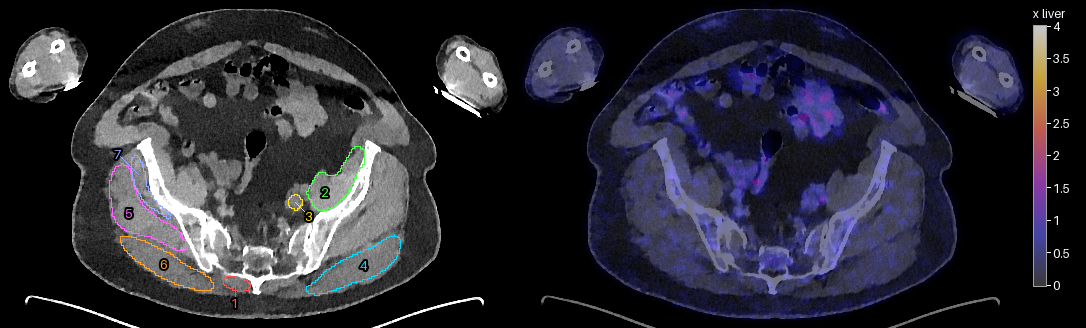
18F-FDG PET/CT, transverse slice; CT on the left, PET fused with CT on the right.
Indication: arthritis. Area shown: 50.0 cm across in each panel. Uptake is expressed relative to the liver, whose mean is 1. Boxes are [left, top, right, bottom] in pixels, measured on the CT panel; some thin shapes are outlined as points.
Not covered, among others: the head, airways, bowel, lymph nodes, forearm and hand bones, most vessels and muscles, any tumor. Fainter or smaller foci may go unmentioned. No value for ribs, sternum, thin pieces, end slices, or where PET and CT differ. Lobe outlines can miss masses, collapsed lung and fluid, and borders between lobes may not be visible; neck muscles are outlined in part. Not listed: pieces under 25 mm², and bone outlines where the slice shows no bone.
Pelvis.
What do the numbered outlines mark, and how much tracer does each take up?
1: right deep back muscles, mean uptake 0.2 times the liver's
2: left iliopsoas, mean uptake 0.2 times the liver's
3: left iliac vein
4: left gluteus maximus, mean uptake 0.3 times the liver's
5: right gluteus medius, mean uptake 0.3 times the liver's
6: right gluteus maximus, mean uptake 0.3 times the liver's
7: right gluteus minimus, mean uptake 0.3 times the liver's
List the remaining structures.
Left iliac artery: [300, 185, 307, 193]
Right iliac artery: [208, 182, 214, 188]
Right iliac vein: [215, 188, 225, 201]
Left deep back muscles: [266, 282, 285, 291]
Left gluteus medius: outline 391,162 397,163 404,171 399,218 367,241 339,255 332,255 331,246 335,239 377,201; mean uptake 0.3 times the liver's
Left gluteus minimus: outline 377,155 384,157 385,167 376,198 354,218 346,219 346,215 365,198 372,163; mean uptake 0.2 times the liver's
Right iliopsoas: [157, 154, 205, 205]; mean uptake 0.3 times the liver's
Left ilium: outline 367,141 374,142 380,150 370,164 366,193 360,203 340,220 320,264 311,272 302,273 310,235 308,228 319,213 334,207 347,195 361,169; mean uptake 0.5 times the liver's
Right ilium: outline 146,138 151,139 152,153 169,192 189,207 198,208 205,216 212,259 209,270 198,266 176,217 153,198 149,170 143,153 138,149 138,144; mean uptake 0.5 times the liver's
Sacrum: outline 210,220 228,237 228,252 233,260 240,260 245,248 264,248 273,259 284,259 295,234 306,228 300,273 287,278 267,279 258,287 260,292 254,293 248,279 226,275 213,264; mean uptake 0.4 times the liver's